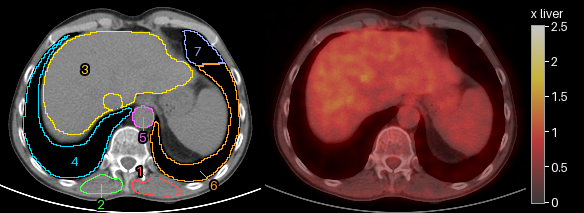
18F-FDG PET/CT, axial slice; left: CT; right: fused PET/CT.
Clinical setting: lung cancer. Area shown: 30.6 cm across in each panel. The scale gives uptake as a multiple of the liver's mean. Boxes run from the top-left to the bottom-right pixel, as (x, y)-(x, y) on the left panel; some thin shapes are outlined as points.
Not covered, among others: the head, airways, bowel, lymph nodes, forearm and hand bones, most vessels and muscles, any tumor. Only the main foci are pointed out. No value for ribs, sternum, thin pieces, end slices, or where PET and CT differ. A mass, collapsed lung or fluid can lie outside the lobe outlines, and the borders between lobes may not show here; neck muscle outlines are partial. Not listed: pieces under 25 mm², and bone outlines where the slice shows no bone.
Level of the lung bases and upper abdomen.
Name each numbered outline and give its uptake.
1: left paraspinal muscles, about 0.3 x liver
2: right paraspinal muscles, about 0.4 x liver
3: liver, here 1.0 times the whole liver's mean
4: lower lobe of the right lung, about 0.2 x liver
5: aorta, about 0.7 x liver
6: lower lobe of the left lung, about 0.3 x liver
7: upper lobe of the left lung, about 0.2 x liver
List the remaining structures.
Spleen: (168, 87)-(225, 148); about 0.7 x liver
Stomach with its contents: (159, 85)-(193, 118); about 0.8 x liver
IVC: (104, 94)-(121, 108); about 0.7 x liver
Vertebra: (108, 127)-(148, 179); about 0.6 x liver
Right ribs: (25, 66)-(34, 82) and (19, 99)-(23, 115) and (19, 129)-(24, 144) and (102, 155)-(109, 166) and (30, 157)-(44, 173) and (60, 180)-(75, 185)
Left ribs: (231, 69)-(240, 84) and (239, 104)-(244, 119) and (235, 134)-(242, 149) and (148, 157)-(151, 162) and (215, 165)-(227, 179) and (186, 183)-(201, 188)